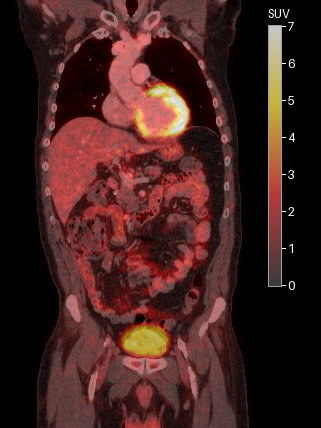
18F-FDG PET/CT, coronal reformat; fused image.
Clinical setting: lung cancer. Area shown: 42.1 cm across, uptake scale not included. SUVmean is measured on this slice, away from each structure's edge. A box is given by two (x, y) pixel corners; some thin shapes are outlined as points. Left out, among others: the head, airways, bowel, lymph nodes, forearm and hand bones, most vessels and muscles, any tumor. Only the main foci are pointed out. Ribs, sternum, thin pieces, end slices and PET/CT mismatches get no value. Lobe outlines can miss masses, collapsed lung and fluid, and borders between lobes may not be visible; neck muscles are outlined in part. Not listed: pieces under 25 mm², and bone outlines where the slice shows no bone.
The plane lies in the middle of the trunk.
Structures:
- Urinary bladder: (124, 329)-(165, 357); peak SUV 5.9 in this picture
- Liver: (48, 116)-(163, 223); SUVmean 2.0
- Right lower lobe: (52, 127)-(58, 135)
- Right middle lobe: (55, 86)-(107, 128); SUVmean 0.6, well below the liver
- Left upper lobe: (145, 37)-(216, 130); SUVmean 0.5, well below the liver
- Right upper lobe: (59, 39)-(110, 89); SUVmean 0.5, well below the liver
- Pancreas: (116, 181)-(138, 211) and (135, 165)-(160, 178); SUVmean 1.3, below the liver
- Stomach: (156, 142)-(183, 160); SUVmean 2.2, similar to the liver
- Left thyroid lobe: (131, 0)-(147, 21)
- Right thyroid lobe: (113, 0)-(128, 20)
- Myocardium: outline (154, 86) (171, 87) (185, 99) (189, 110) (188, 120) (185, 126) (173, 136) (166, 138) (150, 137) (140, 131) (137, 126) (137, 112) (135, 109) (140, 112) (145, 126) (151, 131) (170, 131) (181, 120) (181, 106) (173, 96) (166, 92) (159, 92) (152, 96) (147, 95) (147, 91); SUVmean 5.7, well above the liver
- Right atrium: (100, 88)-(134, 126); SUVmean 1.7, similar to the liver
- Left ventricle: (135, 93)-(180, 131); SUVmean 2.8, above the liver
- Aorta: (108, 41)-(142, 105); SUVmean 1.7, similar to the liver
- Left external iliac or femoral artery: (178, 339)-(186, 355)
- Left femoral artery: (188, 367)-(193, 376)
- Right external iliac or femoral artery: (104, 337)-(109, 347)
- Right femoral artery: (92, 371)-(96, 377)
- Left external iliac or femoral vein: (174, 346)-(187, 375)
- Right external iliac or femoral vein: (102, 341)-(114, 370)
- Portal and splenic vein: (120, 172)-(149, 188) and (112, 157)-(119, 164); SUVmean 1.8, similar to the liver
- Pulmonary artery: (130, 63)-(149, 83); SUVmean 1.9, similar to the liver
- Left iliopsoas: (187, 307)-(211, 372); SUVmean 0.9
- Right iliopsoas: (77, 312)-(102, 371); SUVmean 1.0
- Left ilium: (209, 297)-(224, 321) and (200, 322)-(207, 335); SUVmean 1.4
- Left pubic bone: (146, 357)-(164, 373); SUVmean 1.6
- Right pubic bone: (123, 356)-(143, 373); SUVmean 1.8
- Right ilium: (66, 294)-(79, 321); SUVmean 1.4
- Left clavicle: (143, 11)-(159, 33); SUVmean 1.3
- Right clavicle: (100, 11)-(117, 26); SUVmean 0.8
- Right ribs: (92, 28)-(107, 38) and (73, 43)-(79, 51) and (59, 63)-(63, 71) and (54, 84)-(58, 89) and (52, 103)-(56, 111) and (49, 122)-(54, 128) and (43, 139)-(48, 145) and (43, 162)-(47, 170) and (45, 187)-(49, 194)
- Left ribs: (157, 27)-(168, 36) and (184, 41)-(188, 48) and (198, 60)-(202, 68) and (206, 81)-(211, 86) and (212, 97)-(216, 106) and (215, 116)-(221, 125) and (221, 134)-(225, 141) and (225, 157)-(228, 165) and (224, 182)-(227, 190) and (223, 208)-(227, 216)